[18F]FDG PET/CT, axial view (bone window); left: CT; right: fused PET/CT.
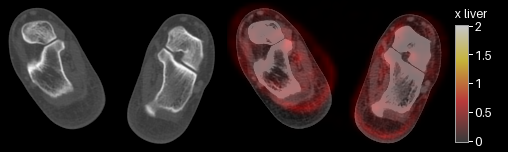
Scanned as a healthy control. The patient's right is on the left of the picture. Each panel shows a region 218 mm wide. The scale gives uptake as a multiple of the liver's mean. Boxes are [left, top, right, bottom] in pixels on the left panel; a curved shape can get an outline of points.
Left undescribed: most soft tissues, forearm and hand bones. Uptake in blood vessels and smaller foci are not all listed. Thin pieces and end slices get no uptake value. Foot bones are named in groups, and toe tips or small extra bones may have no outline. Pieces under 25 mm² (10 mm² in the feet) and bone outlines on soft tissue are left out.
Ankle or foot level.
| Structure | Location | Uptake |
|---|---|---|
| left tarsal bones | [145, 26, 203, 116] | mean uptake 0.1 times the liver's |
| right tarsal bones | [21, 20, 74, 98] | mean uptake 0.2 times the liver's |